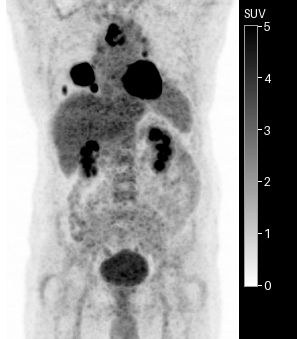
MIP of an FDG PET scan, seen from the front, shoulders to thighs, in inverted gray scale.
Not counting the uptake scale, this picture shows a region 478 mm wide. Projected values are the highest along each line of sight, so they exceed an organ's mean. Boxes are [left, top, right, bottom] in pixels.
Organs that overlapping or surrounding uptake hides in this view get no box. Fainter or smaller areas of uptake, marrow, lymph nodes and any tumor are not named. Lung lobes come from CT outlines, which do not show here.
Organs that stand out:
Left thyroid lobe: [121, 0, 129, 6]; projected value about SUV 2.2
Heart: [84, 47, 164, 104]; peak above SUV 5, the top of the scale
Spleen: [142, 80, 195, 138]; projected value about SUV 2.6
Liver: [50, 92, 146, 177]; projected value about SUV 3.2
Left kidney: [144, 125, 177, 176]; peak above SUV 5, the top of the scale
Right kidney: [71, 137, 104, 180]; peak above SUV 5, the top of the scale
Urinary bladder: [98, 251, 147, 290]; peak above SUV 5, the top of the scale
A focus of increased uptake lies in the right lung field, in or next to the right middle lobe, at [68, 61, 89, 87]; peak above SUV 5, the top of the scale. Focal uptake in the chest, right of the midline, at [104, 22, 125, 47]: peak above SUV 5, the top of the scale. Focal uptake in the left lung field, in or next to the left lower lobe, at [141, 51, 147, 57]: peak SUV 4.9 in this picture.